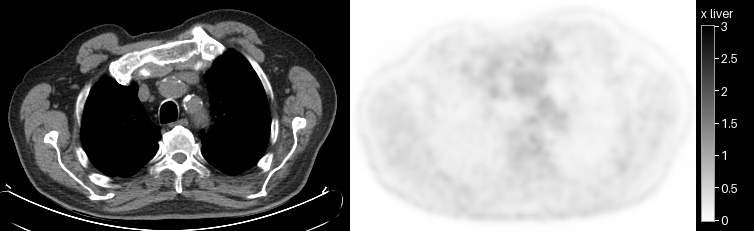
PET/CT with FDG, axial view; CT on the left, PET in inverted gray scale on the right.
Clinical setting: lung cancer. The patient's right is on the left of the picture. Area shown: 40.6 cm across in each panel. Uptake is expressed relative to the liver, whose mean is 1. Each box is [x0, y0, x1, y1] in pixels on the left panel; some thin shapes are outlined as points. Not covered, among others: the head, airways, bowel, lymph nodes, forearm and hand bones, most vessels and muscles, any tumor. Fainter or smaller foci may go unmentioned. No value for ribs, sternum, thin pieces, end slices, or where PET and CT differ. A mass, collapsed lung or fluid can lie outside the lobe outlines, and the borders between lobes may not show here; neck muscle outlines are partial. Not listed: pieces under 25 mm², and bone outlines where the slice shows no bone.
Thoracic level.
Left lower lobe at [202, 148, 253, 174]. The left upper lobe is at [202, 50, 269, 164], mean uptake 0.2 times the liver's. The right upper lobe is at [81, 77, 159, 175], mean uptake 0.2 times the liver's. Aorta at [186, 98, 204, 123]. Left deep back muscles, [183, 171, 210, 190], mean uptake 0.3 times the liver's. Right deep back muscles, [146, 170, 173, 191], mean uptake 0.4 times the liver's. The left clavicle is at [195, 61, 204, 69]. Right clavicle: [139, 66, 152, 75]. Left scapula at outline 296,117 303,118 305,124 296,132 294,149 282,165 270,175 265,185 265,194 250,197 261,190 269,173 291,150 294,143 292,121. The right scapula is at outline 51,131 57,132 56,144 63,165 95,194 103,196 113,193 112,196 97,199 89,196 89,191 62,167 54,146 44,140 46,134. Sternum: [142, 34, 200, 64]. The vertebrae (parts of two levels) are at [166, 126, 191, 139] and [152, 136, 208, 176] and [175, 175, 181, 191]. Right ribs at [113, 63, 128, 84] and [76, 86, 88, 120] and [151, 142, 163, 162] and [78, 149, 86, 166] and [90, 174, 109, 187]. Left ribs at [217, 43, 224, 52] and outline 250,59 262,71 269,84 272,96 265,90 and [271, 121, 277, 142] and [196, 148, 203, 161] and [259, 155, 271, 171].